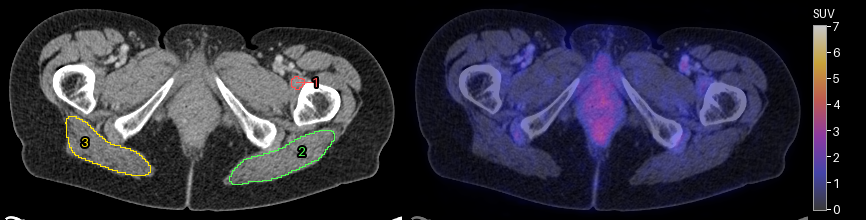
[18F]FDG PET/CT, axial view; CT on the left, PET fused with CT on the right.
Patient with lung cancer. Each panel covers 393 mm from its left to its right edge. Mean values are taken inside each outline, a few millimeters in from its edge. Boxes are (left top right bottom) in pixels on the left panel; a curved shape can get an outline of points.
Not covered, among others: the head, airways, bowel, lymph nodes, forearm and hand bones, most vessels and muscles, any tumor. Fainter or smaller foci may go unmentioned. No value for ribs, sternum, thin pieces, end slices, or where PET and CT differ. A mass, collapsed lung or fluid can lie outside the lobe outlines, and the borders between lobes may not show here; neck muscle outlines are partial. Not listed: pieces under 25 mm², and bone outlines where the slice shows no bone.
Pelvis.
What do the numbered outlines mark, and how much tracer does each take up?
1: left iliopsoas muscle
2: left gluteus maximus, mean SUV 0.6
3: right gluteus maximus, mean SUV 0.6
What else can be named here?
Right iliopsoas muscle: (97 70 102 78)
Left ischiopubic ramus and ischium: outline 215,78 248,113 274,125 276,132 268,146 258,146 249,140 215,84; mean SUV 0.8
Right ischiopubic ramus and ischium: outline 169,79 173,79 170,87 144,124 136,132 123,137 115,127 115,121 141,108; mean SUV 0.7
Left femur: (294 82 340 125); mean SUV 0.7
Right femur: (53 65 94 113); mean SUV 0.6